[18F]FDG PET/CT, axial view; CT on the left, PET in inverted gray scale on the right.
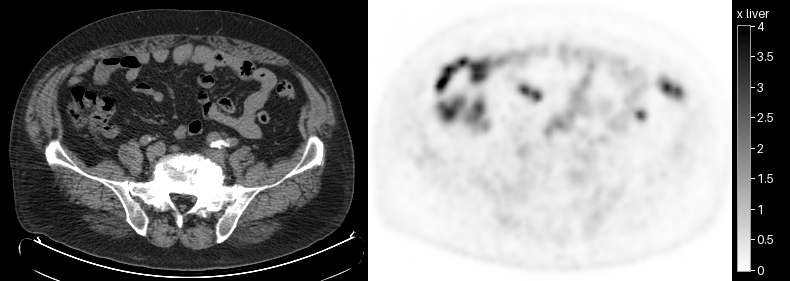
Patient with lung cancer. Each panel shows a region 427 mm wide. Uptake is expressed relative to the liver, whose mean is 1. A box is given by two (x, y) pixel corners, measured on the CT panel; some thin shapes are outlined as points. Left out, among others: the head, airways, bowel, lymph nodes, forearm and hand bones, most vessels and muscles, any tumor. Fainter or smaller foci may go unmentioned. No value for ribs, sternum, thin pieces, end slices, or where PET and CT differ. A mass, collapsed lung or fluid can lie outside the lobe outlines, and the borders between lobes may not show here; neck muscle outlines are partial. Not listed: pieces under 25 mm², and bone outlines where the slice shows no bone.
Pelvis.
The left iliac artery is at (211, 138)-(236, 148). Right iliac artery: (140, 135)-(152, 144). Left iliac vein at (206, 150)-(224, 163). Right iliac vein: (146, 146)-(161, 159). Left paraspinal muscles, (184, 221)-(212, 247), about 0.4 x liver. The right paraspinal muscles are at (149, 213)-(175, 244), about 0.4 x liver. Left gluteus maximus (237, 223)-(277, 241): about 0.2 x liver. The right gluteus maximus is at (84, 215)-(126, 236), about 0.2 x liver. Left gluteus medius, (244, 168)-(320, 221), about 0.2 x liver. Right gluteus medius, (53, 167)-(123, 215), about 0.3 x liver. Left iliopsoas muscle, (229, 144)-(304, 185), about 0.3 x liver. Right iliopsoas muscle (81, 143)-(141, 179): about 0.4 x liver. Left iliac bone, outline (311, 137) (316, 137) (322, 145) (321, 162) (275, 186) (259, 191) (241, 212) (229, 235) (218, 242) (217, 224) (226, 210) (235, 203) (237, 188) (260, 187) (280, 180) (300, 163), about 0.6 x liver. Right iliac bone outline (53, 141) (57, 141) (64, 153) (82, 170) (110, 181) (127, 183) (130, 198) (138, 204) (147, 218) (144, 235) (138, 233) (127, 221) (119, 197) (109, 187) (68, 167) (48, 161) (46, 149): about 0.6 x liver. Sacrum (128, 170)-(236, 213) and (177, 214)-(182, 222): about 0.5 x liver.
There is also increased uptake at (68, 58)-(120, 91), (71, 99)-(94, 120), (101, 101)-(115, 120), (294, 82)-(313, 96), (152, 85)-(172, 100) and (269, 112)-(275, 118) (highest among them: peak above the display maximum of 4 x liver), outside the named organs.